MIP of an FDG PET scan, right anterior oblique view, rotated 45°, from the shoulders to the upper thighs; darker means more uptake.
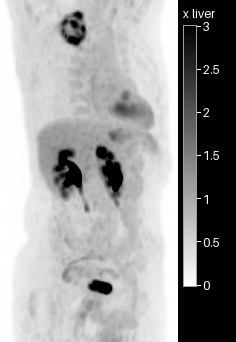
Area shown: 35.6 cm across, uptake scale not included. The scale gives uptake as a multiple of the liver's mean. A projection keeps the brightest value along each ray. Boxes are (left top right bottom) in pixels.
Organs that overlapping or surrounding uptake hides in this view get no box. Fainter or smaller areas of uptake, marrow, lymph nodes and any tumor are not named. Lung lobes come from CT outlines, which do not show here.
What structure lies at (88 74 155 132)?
Heart, peak uptake 2.3 times the liver's mean.
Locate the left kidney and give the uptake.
At (90 139 127 202); peak above 3 times the liver's mean, the top of the scale.
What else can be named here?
Urinary bladder: (84 279 115 297); peak above 3 times the liver's mean, the top of the scale
Right kidney: (46 139 83 202); peak above 3 times the liver's mean, the top of the scale
An area of increased uptake lies in the chest, right of the midline, covering (58 9 87 47); peak above 3 times the liver's mean, the top of the scale.